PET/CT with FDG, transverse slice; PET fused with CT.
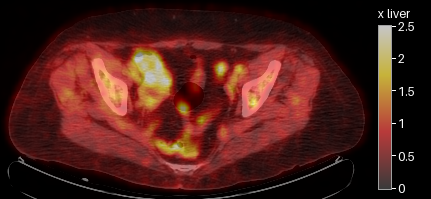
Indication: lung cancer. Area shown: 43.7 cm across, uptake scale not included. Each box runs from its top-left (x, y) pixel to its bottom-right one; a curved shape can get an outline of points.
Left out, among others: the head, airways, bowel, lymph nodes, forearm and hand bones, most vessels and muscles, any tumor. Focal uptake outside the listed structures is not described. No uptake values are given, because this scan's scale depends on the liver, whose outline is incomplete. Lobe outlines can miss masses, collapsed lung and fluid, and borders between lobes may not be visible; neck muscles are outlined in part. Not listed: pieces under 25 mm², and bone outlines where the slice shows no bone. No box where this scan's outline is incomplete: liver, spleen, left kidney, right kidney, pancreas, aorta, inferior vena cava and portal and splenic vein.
Pelvic level.
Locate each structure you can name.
Structures:
Left external iliac artery: (233, 65) to (241, 73)
Right external iliac artery: (127, 62) to (136, 71)
Left external iliac vein: (228, 73) to (236, 85)
Right external iliac vein: (132, 72) to (139, 83)
Left gluteus maximus: outline (304, 110) (306, 120) (300, 128) (229, 165) (213, 165) (217, 155) (231, 143) (267, 123)
Right gluteus maximus: outline (65, 109) (105, 130) (137, 142) (154, 157) (159, 168) (153, 169) (118, 158) (77, 142) (63, 129) (61, 119)
Left gluteus medius: (262, 64) to (315, 119)
Right gluteus medius: (52, 65) to (89, 114)
Left gluteus minimus: outline (287, 62) (296, 65) (294, 71) (284, 88) (264, 110) (263, 107)
Right gluteus minimus: outline (78, 59) (85, 61) (90, 78) (106, 108) (96, 103) (80, 85) (76, 72)
Left iliopsoas: (238, 47) to (282, 83)
Right iliopsoas: outline (90, 46) (101, 49) (123, 64) (130, 73) (130, 80) (125, 83) (112, 75) (98, 58) (88, 52) (87, 48)
Left ilium: (242, 61) to (279, 116)
Right ilium: (92, 59) to (126, 115)
Coccyx or lowest sacrum: (160, 160) to (202, 172)